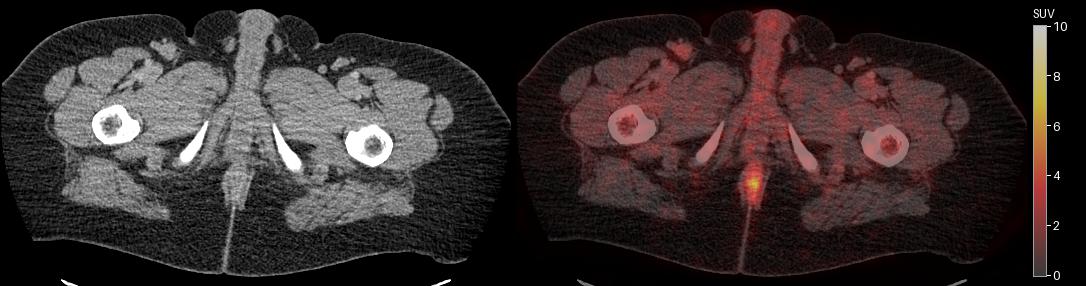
PET/CT with FDG, transverse slice; left: CT; right: fused PET/CT.
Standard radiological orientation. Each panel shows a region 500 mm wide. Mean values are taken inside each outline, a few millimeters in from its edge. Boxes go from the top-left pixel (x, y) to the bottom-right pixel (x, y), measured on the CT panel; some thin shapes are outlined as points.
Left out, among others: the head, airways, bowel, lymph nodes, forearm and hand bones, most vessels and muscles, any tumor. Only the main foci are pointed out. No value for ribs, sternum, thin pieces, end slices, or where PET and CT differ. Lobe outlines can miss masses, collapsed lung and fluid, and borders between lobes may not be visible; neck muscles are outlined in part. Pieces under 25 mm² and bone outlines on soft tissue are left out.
Pelvic level.
The left gluteus maximus is at (291, 182) to (407, 229), mean SUV 0.6. Right gluteus maximus, (74, 159) to (162, 216), mean SUV 0.5. The right iliopsoas muscle is at (124, 96) to (131, 104). Left ischiopubic ramus and ischium: outline (273, 126) (277, 127) (284, 143) (300, 161) (300, 169) (297, 171) (293, 171) (285, 164) (276, 143). The right ischiopubic ramus and ischium are at outline (206, 122) (200, 146) (191, 160) (184, 163) (179, 155). The left femur is at (346, 125) to (392, 166), mean SUV 1.7. Right femur (92, 104) to (138, 143): mean SUV 1.8.
Further areas of uptake in the abdomen or pelvis: (231, 176) to (242, 191); SUV up to 7.0 here.